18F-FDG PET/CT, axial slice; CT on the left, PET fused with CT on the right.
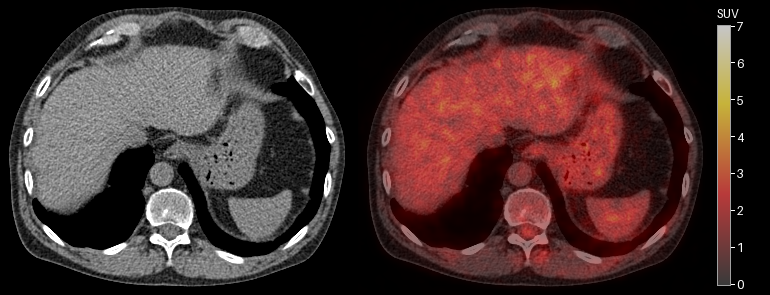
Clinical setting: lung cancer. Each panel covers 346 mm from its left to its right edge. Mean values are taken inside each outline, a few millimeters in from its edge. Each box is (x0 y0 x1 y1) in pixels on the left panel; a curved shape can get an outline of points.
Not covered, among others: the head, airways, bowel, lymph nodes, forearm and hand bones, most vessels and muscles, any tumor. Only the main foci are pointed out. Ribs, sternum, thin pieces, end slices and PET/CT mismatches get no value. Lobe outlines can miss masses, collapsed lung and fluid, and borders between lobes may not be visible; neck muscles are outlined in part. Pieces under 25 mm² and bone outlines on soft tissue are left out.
Level of the lung bases and upper abdomen.
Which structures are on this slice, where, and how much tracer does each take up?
The liver is at (32 44 220 214), mean SUV 2.3. The lower lobe of the left lung is at outline 291,79 313,99 327,136 328,164 319,204 305,225 271,251 254,255 235,254 214,245 207,237 181,167 190,172 202,195 206,215 224,235 251,244 267,244 280,238 306,211 314,197 312,187 318,161 311,122 290,95 275,88 275,85, mean SUV 0.7, well below the liver. Lower lobe of the right lung, (34 149 153 248), mean SUV 0.4, well below the liver. Spleen, (227 190 291 238), mean SUV 2.0, similar to the liver. Stomach with its contents (192 93 265 189): mean SUV 2.3, similar to the liver. The aorta is at (149 162 173 186), mean SUV 1.4, below the liver. IVC, (123 129 146 146), mean SUV 1.5, below the liver. Left paraspinal muscles (175 247 236 275): mean SUV 1.2. The right paraspinal muscles are at (101 244 163 272), mean SUV 0.8. Vertebra, (146 189 193 228) and outline 155,235 166,241 173,241 178,236 186,235 188,243 178,243 171,250 171,263 167,265 169,256 166,249 159,243 151,241 151,236, mean SUV 1.6. Right ribs at (37 76 49 95) and (24 127 31 144) and (24 170 31 192) and (43 224 62 245) and (103 244 126 254). Left ribs: (295 72 313 94) and (326 127 333 141) and (324 172 330 195) and (284 226 307 248) and (217 251 243 263).